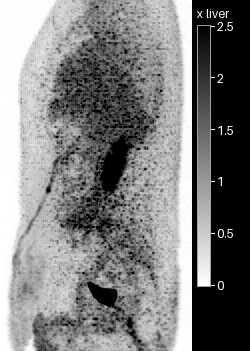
FDG PET maximum intensity projection (MIP), lateral view, front of the body on the left, from the shoulders to the upper thighs; darker means more uptake.
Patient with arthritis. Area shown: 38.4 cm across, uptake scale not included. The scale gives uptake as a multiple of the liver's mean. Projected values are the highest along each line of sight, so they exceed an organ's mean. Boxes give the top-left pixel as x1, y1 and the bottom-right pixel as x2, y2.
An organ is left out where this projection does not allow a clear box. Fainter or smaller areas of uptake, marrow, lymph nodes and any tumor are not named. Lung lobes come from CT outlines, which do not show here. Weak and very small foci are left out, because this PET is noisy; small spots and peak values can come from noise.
From top to bottom:
Heart: x1=51 y1=45 x2=122 y2=92; peak above 2.5 times the liver's mean, the top of the scale
Liver: x1=45 y1=61 x2=148 y2=164; projected value about 1.8 x the liver's mean
Urinary bladder: x1=85 y1=279 x2=119 y2=308; peak above 2.5 times the liver's mean, the top of the scale
Kidney region: x1=94 y1=128 x2=136 y2=203; peak above 2.5 times the liver's mean, the top of the scale
Further increased uptake at x1=125 y1=316 x2=137 y2=341, x1=77 y1=208 x2=86 y2=224, x1=98 y1=217 x2=111 y2=225 and x1=72 y1=215 x2=78 y2=227 (highest among them: peak above 2.5 times the liver's mean, the top of the scale) lies outside the named organs, though on this projection it may overlap them.